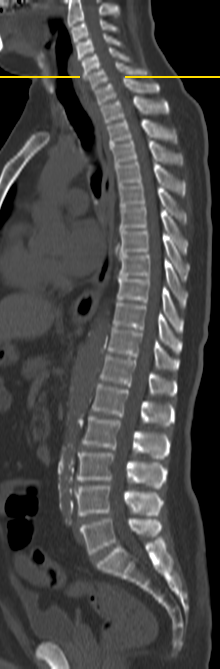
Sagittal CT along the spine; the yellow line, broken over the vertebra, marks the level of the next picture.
Level: C6.
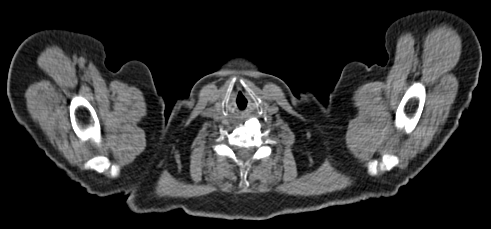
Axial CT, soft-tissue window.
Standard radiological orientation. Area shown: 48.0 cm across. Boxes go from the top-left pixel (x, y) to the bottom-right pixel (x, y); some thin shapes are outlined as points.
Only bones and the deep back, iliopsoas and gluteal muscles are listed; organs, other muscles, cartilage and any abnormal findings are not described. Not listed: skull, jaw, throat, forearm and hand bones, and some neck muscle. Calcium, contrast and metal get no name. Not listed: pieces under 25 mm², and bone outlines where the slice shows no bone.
C6 vertebra at (217, 125) to (268, 145) and (255, 153) to (268, 158) and (241, 173) to (247, 184). Part of C7 at (215, 145) to (234, 157) and (257, 146) to (270, 152). The left clavicle is at (368, 162) to (376, 173). Right clavicle: (111, 166) to (118, 174). Left humerus at (395, 83) to (425, 133). Right humerus: (70, 96) to (101, 146). Left scapula at (380, 155) to (398, 169). Right scapula at (85, 156) to (109, 171). Left deep back muscles (part): (250, 160) to (277, 187). Right deep back muscles (part): (205, 159) to (234, 184).